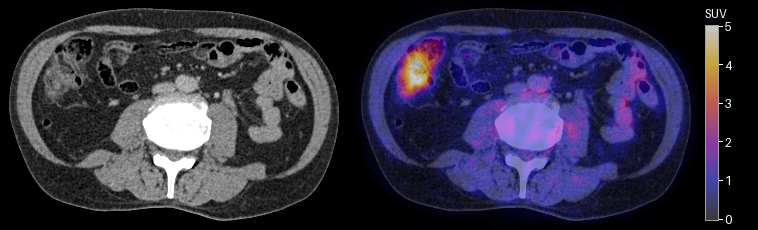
PET/CT with FDG, axial slice; CT on the left, PET fused with CT on the right.
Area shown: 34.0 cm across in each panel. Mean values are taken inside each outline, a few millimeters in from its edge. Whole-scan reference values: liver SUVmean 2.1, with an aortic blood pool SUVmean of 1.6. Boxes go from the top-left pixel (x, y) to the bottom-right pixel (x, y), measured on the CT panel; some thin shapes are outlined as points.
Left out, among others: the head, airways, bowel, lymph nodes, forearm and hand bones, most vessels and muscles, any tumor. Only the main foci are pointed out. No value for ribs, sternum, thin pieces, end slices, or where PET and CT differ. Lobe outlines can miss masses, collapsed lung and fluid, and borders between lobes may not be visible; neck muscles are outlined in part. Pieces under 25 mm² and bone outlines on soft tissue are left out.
Abdominal level.
The aorta is at (181, 79) to (188, 90). The left common iliac artery is at (187, 79) to (197, 90). The right common iliac artery is at (177, 76) to (185, 84). The inferior vena cava is at (153, 82) to (174, 93). Left deep back muscles (178, 166) to (242, 202): SUVmean 1.0. The right deep back muscles are at (98, 160) to (163, 198), SUVmean 0.8. Left psoas (210, 105) to (236, 156): SUVmean 1.4. Right psoas (113, 103) to (142, 147): SUVmean 1.1. Vertebra, (144, 105) to (211, 148) and outline (155, 156) (165, 157) (173, 163) (183, 159) (192, 160) (191, 167) (181, 167) (177, 171) (172, 183) (172, 196) (167, 196) (169, 179) (166, 169) (153, 162), SUVmean 1.5.
Further areas of uptake in the abdomen or pelvis: (54, 56) to (74, 86); peak above SUV 5, the top of the scale.